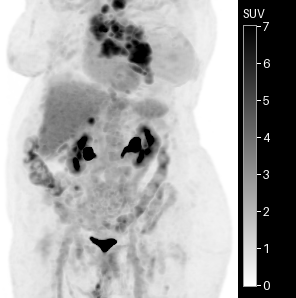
MIP of an FDG PET scan, seen from 25° left of the front (left anterior oblique), from the shoulders to the upper thighs; darker means more uptake.
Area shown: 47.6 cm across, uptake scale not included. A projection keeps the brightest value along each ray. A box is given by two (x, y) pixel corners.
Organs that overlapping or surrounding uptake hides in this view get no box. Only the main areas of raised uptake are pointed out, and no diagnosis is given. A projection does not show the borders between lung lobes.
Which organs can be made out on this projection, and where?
| Structure | Location | Uptake |
|---|---|---|
| liver | (34, 81)-(119, 163) | projected value about SUV 3.3 |
| spleen | (127, 97)-(170, 122) | projected value about SUV 2.6 |
| left kidney | (122, 122)-(163, 176) | peak above SUV 7, the top of the scale |
| right kidney | (64, 127)-(95, 181) | peak above SUV 7, the top of the scale |
| urinary bladder | (86, 234)-(119, 253) | peak above SUV 7, the top of the scale |
Increased uptake in the chest, left of the midline covers (116, 21)-(151, 72) (peak above SUV 7, the top of the scale). Increased uptake in the chest covers (89, 13)-(128, 58) (peak above SUV 7, the top of the scale). A focus of increased uptake lies in the lower neck or upper chest, left of the midline, at (112, 0)-(126, 10); peak above SUV 7, the top of the scale. Focal uptake over the liver, at (88, 118)-(94, 121): peak above SUV 7, the top of the scale. Focal uptake in the chest, right of the midline, at (100, 5)-(109, 14): peak SUV 6.4 in this picture.
Further increased uptake at (27, 149)-(37, 160) and (47, 183)-(55, 188) (brightest of these: peak SUV 5.9 in this picture) lies outside the named organs, though on this projection it may overlap them.